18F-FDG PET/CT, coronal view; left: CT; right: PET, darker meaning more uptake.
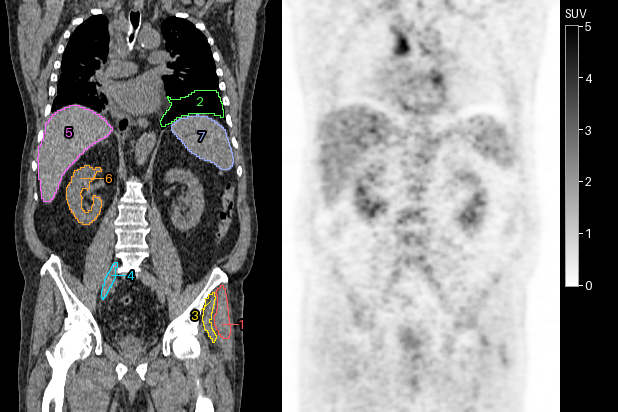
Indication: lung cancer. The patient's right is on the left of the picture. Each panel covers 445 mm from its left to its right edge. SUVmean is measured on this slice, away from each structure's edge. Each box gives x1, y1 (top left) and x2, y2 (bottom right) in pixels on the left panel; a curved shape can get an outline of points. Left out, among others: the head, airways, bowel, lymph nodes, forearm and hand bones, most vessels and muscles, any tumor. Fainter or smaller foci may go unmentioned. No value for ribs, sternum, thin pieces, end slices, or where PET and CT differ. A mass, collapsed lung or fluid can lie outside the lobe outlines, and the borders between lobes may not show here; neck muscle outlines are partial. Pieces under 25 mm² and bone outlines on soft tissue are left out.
The plane lies in the middle of the trunk.
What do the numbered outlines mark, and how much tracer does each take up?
1: left gluteus medius, SUVmean 0.7
2: left lower lobe, SUVmean 0.3, well below the liver
3: left gluteus minimus, SUVmean 0.7
4: right iliac vein, SUVmean 1.4, below the liver
5: liver, SUVmean 1.9
6: right kidney, SUVmean 2.0, similar to the liver
7: spleen, SUVmean 1.5, below the liver
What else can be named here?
Urinary bladder: x1=119 y1=335 x2=140 y2=347; peak SUV 2.5 in this picture
Left kidney: x1=165 y1=169 x2=204 y2=229; SUVmean 2.0, similar to the liver
Right lower lobe: x1=52 y1=94 x2=107 y2=111 and x1=118 y1=120 x2=126 y2=128; SUVmean 0.5, well below the liver
Right middle lobe: x1=57 y1=71 x2=99 y2=95; SUVmean 0.6, well below the liver
Left upper lobe: x1=161 y1=17 x2=218 y2=98; SUVmean 0.6, well below the liver
Right upper lobe: x1=61 y1=15 x2=108 y2=74; SUVmean 0.5, well below the liver
Left atrium: x1=116 y1=77 x2=157 y2=111; SUVmean 1.6, below the liver
Aorta: x1=134 y1=131 x2=155 y2=164 and x1=138 y1=30 x2=160 y2=48; SUVmean 1.6, below the liver
Left iliac vein: x1=140 y1=270 x2=164 y2=302; SUVmean 1.5, below the liver
Pulmonary artery: x1=105 y1=62 x2=134 y2=78 and x1=149 y1=52 x2=164 y2=65; SUVmean 1.6, below the liver
Right gluteus medius: x1=32 y1=273 x2=53 y2=342; SUVmean 0.6
Right gluteus minimus: x1=47 y1=285 x2=66 y2=338; SUVmean 0.7
Left iliopsoas: outline 152,204 159,213 176,253 180,289 183,290 194,281 197,281 204,273 209,272 206,286 178,315 170,314 165,290 151,261 151,245 149,244 151,223 148,218 148,210 and x1=190 y1=367 x2=199 y2=385; SUVmean 0.8
Right iliopsoas: outline 112,202 115,206 115,218 113,221 114,241 111,256 103,278 95,292 93,304 91,308 87,308 68,286 64,278 63,268 66,266 74,277 83,278 85,274 85,258 102,220 102,215; SUVmean 0.8
Left ilium and acetabulum: outline 213,268 219,268 225,273 226,282 220,282 212,287 204,298 197,318 197,332 181,334 174,342 171,340 168,343 169,351 167,355 163,355 163,335 169,324 207,286; SUVmean 1.2
Left pubic bone: x1=137 y1=363 x2=145 y2=379
Right ilium and acetabulum: outline 51,255 58,257 61,274 67,286 89,309 99,331 100,353 96,353 95,343 92,340 88,340 84,334 66,332 65,318 68,317 68,311 65,298 51,273 47,269 41,272 43,264; SUVmean 1.1
Right pubic bone: x1=116 y1=363 x2=126 y2=379; SUVmean 1.2
Left femur: x1=173 y1=333 x2=199 y2=359 and x1=195 y1=382 x2=212 y2=411; SUVmean 0.7
Right femur: x1=41 y1=330 x2=90 y2=411; SUVmean 0.9
Vertebrae (parts of four levels): x1=120 y1=182 x2=145 y2=201 and x1=115 y1=206 x2=147 y2=224 and x1=115 y1=228 x2=148 y2=246 and x1=116 y1=253 x2=148 y2=271; SUVmean 1.9
Right ribs: x1=92 y1=9 x2=100 y2=14 and x1=73 y1=19 x2=81 y2=23 and x1=64 y1=32 x2=68 y2=36 and x1=59 y1=45 x2=62 y2=53 and x1=55 y1=62 x2=58 y2=68 and x1=51 y1=75 x2=56 y2=80 and x1=49 y1=86 x2=53 y2=95 and x1=45 y1=105 x2=49 y2=115 and x1=38 y1=131 x2=42 y2=139 and x1=32 y1=161 x2=35 y2=169 and x1=34 y1=193 x2=36 y2=198
Left ribs: x1=176 y1=13 x2=186 y2=18 and x1=196 y1=24 x2=203 y2=29 and x1=208 y1=37 x2=212 y2=44 and x1=213 y1=52 x2=217 y2=61 and x1=216 y1=69 x2=221 y2=76 and x1=219 y1=82 x2=223 y2=89 and x1=223 y1=97 x2=227 y2=104 and x1=226 y1=116 x2=230 y2=126 and x1=232 y1=137 x2=236 y2=147 and x1=238 y1=165 x2=240 y2=175
A focus of increased uptake lies in the chest, right of the midline, at x1=112 y1=32 x2=127 y2=55; peak above SUV 5, the top of the scale.